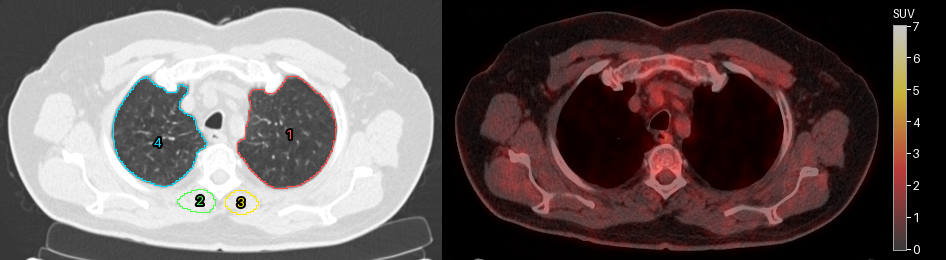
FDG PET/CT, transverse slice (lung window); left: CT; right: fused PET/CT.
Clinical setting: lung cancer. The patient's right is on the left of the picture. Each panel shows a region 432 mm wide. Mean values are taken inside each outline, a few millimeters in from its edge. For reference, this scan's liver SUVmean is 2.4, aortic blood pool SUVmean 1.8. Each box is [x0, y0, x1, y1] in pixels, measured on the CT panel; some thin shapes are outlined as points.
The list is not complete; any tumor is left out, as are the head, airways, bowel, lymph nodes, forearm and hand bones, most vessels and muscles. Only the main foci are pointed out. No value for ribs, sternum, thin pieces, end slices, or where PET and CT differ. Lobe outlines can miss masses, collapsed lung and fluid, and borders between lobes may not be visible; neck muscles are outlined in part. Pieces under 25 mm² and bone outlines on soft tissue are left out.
Chest.
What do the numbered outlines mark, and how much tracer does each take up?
1: left upper lobe, SUVmean 0.3, well below the liver
2: right deep back muscles, SUVmean 0.8
3: left deep back muscles, SUVmean 0.8
4: right upper lobe, SUVmean 0.4, well below the liver
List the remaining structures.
Left scapula: outline 358,167 368,167 371,173 357,177 350,191 330,208 335,221 326,223 317,212 309,210 296,209 280,214 280,211 293,205 320,208 330,204 347,191
Right scapula: outline 65,150 79,153 83,157 86,177 93,187 102,193 113,193 103,201 101,213 87,209 95,202 96,194 84,180 81,168 64,159 and [115, 192, 146, 206]
Sternum: [188, 54, 249, 78]
Vertebra: [197, 144, 241, 197]; SUVmean 2.0
Right ribs: [131, 61, 161, 83] and [165, 77, 176, 89] and outline 105,141 107,142 107,145 110,147 110,149 112,150 113,155 115,156 115,158 116,160 118,161 118,163 119,165 121,166 121,168 123,170 124,170 124,171 126,172 128,175 130,175 132,176 132,177 134,179 135,179 135,181 136,182 138,182 140,186 142,186 143,187 146,187 147,189 142,189 141,188 137,188 137,187 136,186 134,186 132,183 130,183 130,182 128,181 126,178 124,177 122,177 122,176 120,175 120,173 118,171 117,171 117,170 115,168 114,168 114,166 113,165 113,162 111,161 110,156 108,155 108,152 107,151 107,142
Left ribs: [279, 62, 309, 81] and [262, 64, 272, 81] and [331, 93, 344, 161]